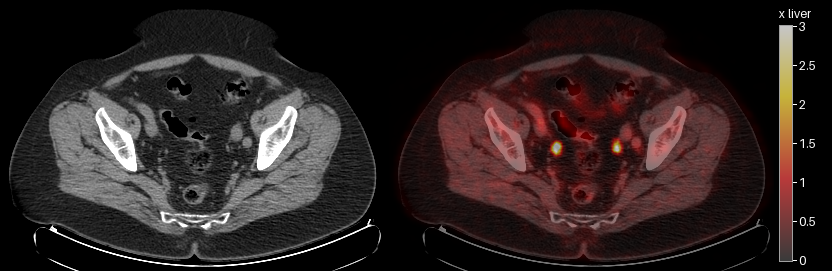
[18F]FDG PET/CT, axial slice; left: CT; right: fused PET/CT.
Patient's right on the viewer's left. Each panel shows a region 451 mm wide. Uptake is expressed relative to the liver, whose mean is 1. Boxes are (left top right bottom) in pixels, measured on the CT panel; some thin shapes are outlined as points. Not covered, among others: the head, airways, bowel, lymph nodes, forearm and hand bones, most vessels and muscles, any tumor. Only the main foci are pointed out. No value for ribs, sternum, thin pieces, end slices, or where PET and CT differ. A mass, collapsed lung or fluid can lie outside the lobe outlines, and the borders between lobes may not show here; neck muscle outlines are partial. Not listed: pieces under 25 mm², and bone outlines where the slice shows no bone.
Pelvis.
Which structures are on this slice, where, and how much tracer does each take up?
| Structure | Location | Uptake |
|---|---|---|
| left external iliac artery | (243 138 251 146) | - |
| right external iliac artery | (137 104 152 118) | - |
| left external iliac vein | (231 125 242 141) | - |
| right iliac vein | (145 119 156 136) | - |
| left gluteus maximus | (231 173 320 226) | mean uptake 0.3 times the liver's |
| right gluteus maximus | outline 61,164 94,174 143,196 155,210 159,219 158,225 151,226 127,212 70,192 59,179 | mean uptake 0.4 times the liver's |
| left gluteus medius | (269 115 337 182) | mean uptake 0.3 times the liver's |
| right gluteus medius | outline 58,113 65,113 74,119 80,141 119,177 103,170 78,170 62,159 51,127 51,120 | mean uptake 0.4 times the liver's |
| left gluteus minimus | outline 306,111 317,113 318,119 302,145 277,164 275,162 278,156 294,137 298,121 | mean uptake 0.3 times the liver's |
| right gluteus minimus | outline 81,108 90,113 98,137 113,154 115,162 103,156 83,136 78,119 78,110 | mean uptake 0.4 times the liver's |
| left iliopsoas | (250 92 300 132) | mean uptake 0.3 times the liver's |
| right iliopsoas | (90 94 139 135) | mean uptake 0.5 times the liver's |
| left ilium | (257 107 297 169) | mean uptake 0.6 times the liver's |
| right ilium | (95 108 135 170) | mean uptake 0.6 times the liver's |
| sacrum | (161 212 228 228) | - |
There is increased uptake outside the named organs at (224 143 230 151) (peak over 3 x liver, where the scale ends). Uptake is also increased at (163 142 171 153) (peak over 3 x liver, where the scale ends).